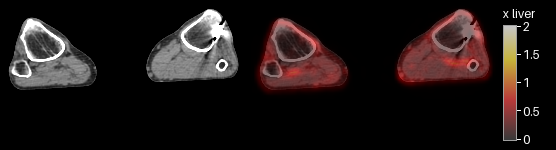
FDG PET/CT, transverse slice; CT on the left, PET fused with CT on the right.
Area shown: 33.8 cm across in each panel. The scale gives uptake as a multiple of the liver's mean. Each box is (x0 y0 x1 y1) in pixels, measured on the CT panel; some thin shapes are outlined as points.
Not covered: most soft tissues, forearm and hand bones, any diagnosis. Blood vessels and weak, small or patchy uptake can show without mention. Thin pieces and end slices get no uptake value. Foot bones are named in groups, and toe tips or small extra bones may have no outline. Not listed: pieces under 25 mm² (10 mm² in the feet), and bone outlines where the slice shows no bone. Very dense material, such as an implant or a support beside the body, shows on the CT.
Lower legs.
| Structure | Location | Uptake |
|---|---|---|
| left fibula | (216 59 227 71) | - |
| right fibula | (12 61 30 77) | about 0.1 x liver |
| left tibia | (181 10 223 51) | about 0.1 x liver |
| right tibia | (20 19 64 61) | about 0.2 x liver |